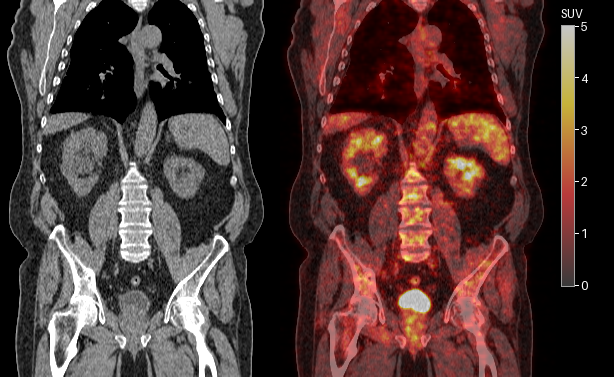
FDG PET/CT, coronal view; left: CT; right: fused PET/CT.
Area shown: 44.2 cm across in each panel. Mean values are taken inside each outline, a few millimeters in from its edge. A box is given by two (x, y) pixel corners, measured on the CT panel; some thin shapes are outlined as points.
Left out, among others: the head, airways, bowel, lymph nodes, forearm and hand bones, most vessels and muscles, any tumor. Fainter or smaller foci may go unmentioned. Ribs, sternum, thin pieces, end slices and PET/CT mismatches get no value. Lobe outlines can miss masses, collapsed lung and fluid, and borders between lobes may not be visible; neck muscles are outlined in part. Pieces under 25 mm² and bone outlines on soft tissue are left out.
The plane lies in the back part of the trunk.
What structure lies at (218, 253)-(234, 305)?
Left gluteus medius, SUVmean about 1.2.
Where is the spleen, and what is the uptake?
At (168, 114)-(229, 164); SUVmean about 2.4.
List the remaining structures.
Right femur: (48, 298)-(96, 376); SUVmean about 1.2
Left kidney: (163, 156)-(203, 198); SUVmean about 2.9
Pulmonary artery: (155, 54)-(172, 72); SUVmean about 1.2
Left ribs: (188, 4)-(195, 10) and (199, 19)-(202, 27) and (204, 34)-(208, 40) and (205, 45)-(210, 52) and (208, 60)-(213, 67) and (212, 73)-(217, 83) and (218, 94)-(222, 104) and (226, 120)-(229, 130) and (230, 146)-(234, 153)
Vertebrae (parts of six levels): (129, 0)-(146, 3) and (133, 4)-(145, 10) and (122, 167)-(143, 181) and (119, 186)-(149, 203) and (117, 208)-(150, 226) and (119, 231)-(151, 247); SUVmean about 2.6
Right lower lobe: (51, 49)-(135, 123); SUVmean about 0.6
Urinary bladder: (119, 291)-(149, 310); peak over SUV 5, where the scale ends
Left upper lobe: (148, 0)-(206, 68); SUVmean about 0.5
Left lower lobe: (149, 64)-(225, 123); SUVmean about 0.7
Right upper lobe: (70, 0)-(137, 61); SUVmean about 0.5
Aorta: (134, 101)-(156, 157) and (141, 26)-(161, 48); SUVmean about 1.7
Right ilium and acetabulum: outline (55, 225) (62, 225) (65, 243) (83, 263) (93, 270) (95, 292) (104, 315) (104, 322) (102, 323) (98, 318) (98, 313) (96, 314) (96, 311) (90, 305) (83, 301) (74, 303) (71, 299) (74, 293) (74, 274) (71, 264) (65, 258) (55, 240) (49, 237); SUVmean about 1.7
Left inferior pubic (ischiopubic) ramus: (141, 334)-(150, 346)
Right inferior pubic (ischiopubic) ramus: (115, 334)-(126, 348)
Right ribs: (86, 2)-(95, 10) and (75, 21)-(79, 27) and (68, 36)-(70, 42) and (62, 49)-(67, 57) and (58, 62)-(64, 70) and (53, 77)-(59, 85) and (47, 94)-(51, 104) and (41, 116)-(45, 127) and (37, 144)-(40, 151) and (40, 173)-(44, 181)
Left scapula: (214, 0)-(221, 1)
Right gluteus minimus: (54, 257)-(73, 308); SUVmean about 0.8
Right scapula: outline (53, 0) (66, 0) (66, 1) (65, 1) (64, 3) (62, 3) (61, 5) (60, 5) (59, 7) (57, 8) (57, 10) (54, 15) (54, 27) (53, 28) (53, 33) (51, 36) (51, 38) (50, 39) (50, 42) (48, 45) (48, 52) (47, 53) (47, 61) (45, 64) (45, 67) (44, 68) (44, 78) (45, 79) (45, 83) (44, 84) (44, 91) (43, 93) (40, 93) (40, 88) (39, 87) (39, 84) (40, 83) (40, 77) (41, 76) (41, 71) (43, 68) (43, 66) (44, 65) (44, 62) (46, 59) (46, 56) (47, 55) (47, 51) (48, 50) (48, 41) (51, 35) (51, 32) (52, 31) (52, 28) (53, 27) (53, 24) (54, 23) (54, 2)
Liver: (45, 113)-(88, 134); SUVmean about 1.9
Sacrum: (121, 249)-(148, 262); SUVmean about 2.2
Left femur: outline (183, 300) (193, 302) (198, 306) (204, 319) (201, 331) (204, 344) (212, 356) (216, 376) (199, 376) (199, 356) (196, 348) (196, 339) (190, 331) (183, 327) (182, 323) (172, 322) (173, 306); SUVmean about 1.1
Left gluteus minimus: (202, 266)-(217, 308); SUVmean about 1.0
Left adrenal gland: (166, 133)-(168, 142)
Left ilium and acetabulum: outline (216, 234) (222, 236) (227, 242) (227, 250) (208, 270) (199, 285) (199, 290) (196, 293) (199, 303) (196, 305) (181, 303) (177, 307) (171, 308) (168, 311) (168, 320) (164, 322) (167, 304) (175, 287) (181, 279) (187, 276) (197, 264) (208, 256) (213, 247); SUVmean about 1.7
Right kidney: (61, 128)-(106, 196); SUVmean about 2.4
Right gluteus medius: (37, 242)-(58, 316); SUVmean about 0.7
Left iliopsoas: outline (155, 188) (158, 189) (164, 202) (170, 206) (177, 221) (178, 254) (182, 255) (186, 249) (199, 244) (208, 244) (209, 242) (211, 244) (207, 256) (180, 280) (176, 280) (173, 277) (169, 264) (155, 241) (152, 218) (153, 201) (151, 198) (151, 193); SUVmean about 1.1
Right iliopsoas: (70, 184)-(118, 269); SUVmean about 0.8
Increased uptake in or close to the left kidney lies at (171, 158)-(192, 170) and (184, 169)-(196, 179); brightest of these: peak over SUV 5, where the scale ends. Increased uptake in or close to the right kidney lies at (71, 173)-(75, 175), (77, 176)-(86, 185) and (93, 137)-(100, 143); brightest of these: peak over SUV 5, where the scale ends.